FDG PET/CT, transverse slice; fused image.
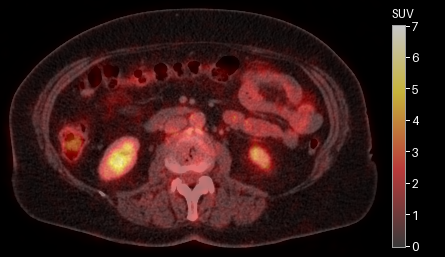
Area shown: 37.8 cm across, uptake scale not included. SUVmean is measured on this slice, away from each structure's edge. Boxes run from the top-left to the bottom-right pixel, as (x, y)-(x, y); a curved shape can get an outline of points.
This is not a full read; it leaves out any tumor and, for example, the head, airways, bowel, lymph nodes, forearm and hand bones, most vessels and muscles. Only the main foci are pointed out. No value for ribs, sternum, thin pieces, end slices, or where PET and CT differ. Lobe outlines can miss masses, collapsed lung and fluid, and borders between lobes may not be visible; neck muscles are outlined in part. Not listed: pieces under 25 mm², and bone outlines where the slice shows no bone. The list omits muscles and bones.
Abdomen.
| Structure | Location | Uptake |
|---|---|---|
| left kidney | (250, 148)-(269, 167) | - |
| right kidney | (99, 137)-(138, 179) | SUVmean 3.9 |
| aorta | (189, 112)-(204, 127) | - |
| inferior vena cava | (165, 117)-(186, 131) | SUVmean 1.8 |